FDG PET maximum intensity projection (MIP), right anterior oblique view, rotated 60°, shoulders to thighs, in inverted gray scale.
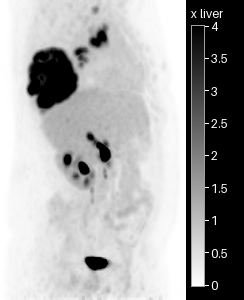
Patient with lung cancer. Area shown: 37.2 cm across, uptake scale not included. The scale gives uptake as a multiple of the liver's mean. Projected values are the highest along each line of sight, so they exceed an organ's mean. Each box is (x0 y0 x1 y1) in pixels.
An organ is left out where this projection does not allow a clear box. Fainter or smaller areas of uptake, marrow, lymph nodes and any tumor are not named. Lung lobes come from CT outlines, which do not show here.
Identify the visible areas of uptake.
[{"structure": "liver", "location": "(40 85 152 170)", "uptake": "around 1.1 on the scale as projected"}, {"structure": "left kidney", "location": "(76 124 119 173)", "uptake": "peak above the display maximum of 4 x liver"}, {"structure": "right kidney", "location": "(52 143 98 190)", "uptake": "peak above the display maximum of 4 x liver"}, {"structure": "bladder", "location": "(82 254 113 273)", "uptake": "peak above the display maximum of 4 x liver"}]
Increased uptake in the chest, right of the midline covers (26 47 79 113) (peak above the display maximum of 4 x liver). Increased uptake in the chest, left of the midline covers (87 22 109 50) (peak above the display maximum of 4 x liver). A focus of increased uptake lies in the chest, near the midline, at (71 44 89 58); peak above the display maximum of 4 x liver. Focal uptake in the chest, near the midline, at (76 54 89 65): up to 3.3 x liver. A focus of increased uptake lies in the chest, right of the midline, at (76 62 85 70); up to 2.6 x liver. There is a focus of increased uptake in the lower neck or upper chest, near the midline (up to 2.1 x liver), at (91 7 98 15).